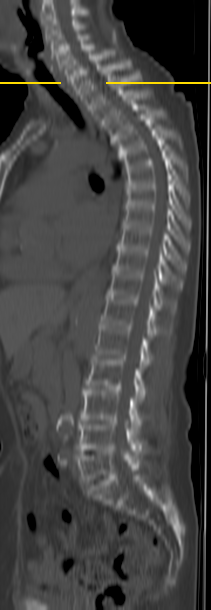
The yellow line on this side view shows where the following axial slice lies.
The line runs through the body of C7.
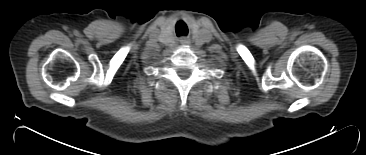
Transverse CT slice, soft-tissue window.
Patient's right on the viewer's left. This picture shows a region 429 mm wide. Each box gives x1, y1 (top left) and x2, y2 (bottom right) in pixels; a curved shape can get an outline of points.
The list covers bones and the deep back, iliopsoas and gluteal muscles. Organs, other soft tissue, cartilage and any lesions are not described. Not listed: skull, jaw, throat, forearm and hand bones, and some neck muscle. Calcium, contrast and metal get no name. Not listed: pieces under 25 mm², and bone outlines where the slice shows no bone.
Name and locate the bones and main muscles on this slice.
C7 vertebra at x1=162 y1=48 x2=197 y2=65. The part of T1 is at outline 192,66 202,71 209,70 212,77 196,81 189,88 185,102 181,105 178,87 166,77 157,77 154,71 156,68 170,68 184,81 192,75. Left 1st rib: x1=209 y1=69 x2=223 y2=76. Right 1st rib at x1=144 y1=67 x2=157 y2=74. The left clavicle is at x1=238 y1=46 x2=254 y2=69. Right clavicle at outline 123,48 128,49 126,54 109,82 101,86 111,60. The left humerus is at x1=287 y1=46 x2=326 y2=91. Right humerus at x1=42 y1=48 x2=79 y2=91. Left scapula at x1=261 y1=69 x2=294 y2=90 and x1=290 y1=97 x2=308 y2=110. Right scapula: x1=83 y1=56 x2=104 y2=86 and x1=52 y1=91 x2=73 y2=105. The left deep back muscles are at x1=189 y1=84 x2=208 y2=109. The right deep back muscles are at x1=156 y1=83 x2=177 y2=107.